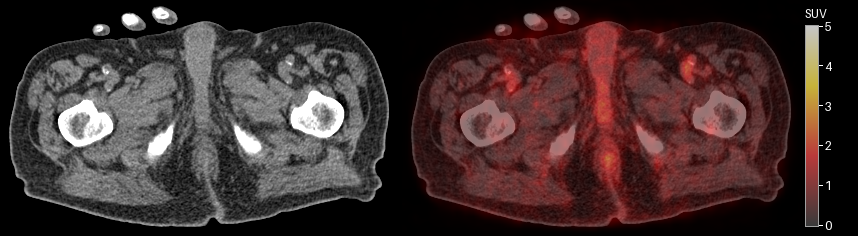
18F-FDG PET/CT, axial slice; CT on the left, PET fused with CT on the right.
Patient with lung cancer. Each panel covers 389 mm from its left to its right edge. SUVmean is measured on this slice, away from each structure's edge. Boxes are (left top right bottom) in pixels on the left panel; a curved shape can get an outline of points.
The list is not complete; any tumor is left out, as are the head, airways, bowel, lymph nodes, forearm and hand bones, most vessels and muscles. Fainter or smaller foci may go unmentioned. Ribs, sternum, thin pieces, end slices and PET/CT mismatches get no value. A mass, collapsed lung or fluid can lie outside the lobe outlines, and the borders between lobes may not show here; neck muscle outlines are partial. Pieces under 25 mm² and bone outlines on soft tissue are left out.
Pelvic level.
Left gluteus maximus (260 152 351 196): mean SUV 0.7. Right gluteus maximus, (61 163 165 203), mean SUV 0.8. Right iliopsoas muscle at (95 97 103 103). The left ischiopubic ramus and ischium are at (233 124 260 154). The right ischiopubic ramus and ischium are at (147 124 172 157). Left femur (291 90 343 137): mean SUV 0.6. Right femur, (58 99 112 146), mean SUV 0.6.